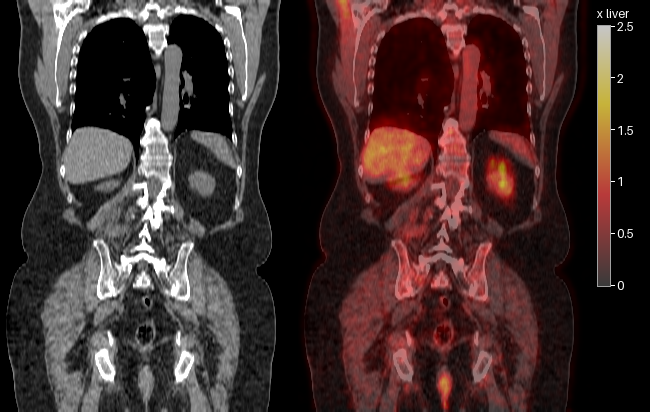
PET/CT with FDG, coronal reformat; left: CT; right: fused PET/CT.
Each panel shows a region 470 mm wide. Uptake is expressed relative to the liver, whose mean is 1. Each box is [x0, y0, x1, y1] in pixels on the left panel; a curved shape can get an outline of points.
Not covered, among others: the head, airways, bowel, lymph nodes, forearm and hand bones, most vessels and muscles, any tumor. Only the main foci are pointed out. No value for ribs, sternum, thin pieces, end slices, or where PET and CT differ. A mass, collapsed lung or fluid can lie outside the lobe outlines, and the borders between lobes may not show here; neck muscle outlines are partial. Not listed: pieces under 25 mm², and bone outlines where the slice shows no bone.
The plane lies in the back part of the trunk.
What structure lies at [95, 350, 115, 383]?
Right ischium, mean uptake 0.4 times the liver's.
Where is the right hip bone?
At [108, 334, 112, 345].
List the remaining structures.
Right kidney: [97, 181, 118, 189]
Pulmonary artery: [186, 78, 191, 90]
Right upper lobe: [78, 19, 149, 83]; mean uptake 0.3 times the liver's
Sacrum: [111, 262, 131, 296] and [154, 265, 174, 296] and [133, 272, 152, 286]; mean uptake 0.6 times the liver's
Vertebrae (parts of 13 levels): [143, 0, 158, 11] and [157, 6, 177, 18] and [128, 9, 147, 21] and [146, 25, 161, 27] and [148, 28, 166, 46] and [153, 44, 164, 55] and [149, 119, 155, 124] and [144, 122, 164, 139] and [143, 140, 171, 158] and [141, 162, 170, 183] and [134, 181, 147, 208] and [154, 184, 168, 211] and [137, 197, 141, 205] and outline 159,200 162,200 164,206 172,206 173,211 160,211 156,227 151,227 150,218 144,217 143,221 142,218 146,214 148,206 150,206 152,217 155,217 159,208 and [157, 215, 161, 227] and [139, 225, 150, 242] and [135, 237, 153, 252] and [124, 253, 161, 264]; mean uptake 0.7 times the liver's
Left ribs: [176, 6, 196, 15] and [166, 25, 168, 33] and [216, 25, 222, 33] and [225, 37, 229, 46] and [227, 53, 231, 61] and [228, 69, 232, 77] and [228, 84, 233, 93] and [229, 103, 232, 114] and [233, 134, 236, 143] and [238, 165, 240, 177] and [235, 200, 238, 208]
Left kidney: [189, 172, 213, 196]; mean uptake 1.3 times the liver's
Right gluteus maximus: [43, 265, 82, 411]; mean uptake 0.4 times the liver's
Left scapula: outline 233,3 236,3 236,5 240,9 240,18 243,31 243,36 245,37 245,46 246,47 246,93 245,94 245,99 243,99 243,94 245,90 245,81 246,80 246,69 245,68 246,65 246,53 244,46 244,37 242,36 240,22 238,21 237,18 235,18 234,15 230,15 230,12 227,11 227,9 225,8 225,6 232,6 and [216, 0, 221, 5]; mean uptake 0.4 times the liver's
Right gluteus medius: [83, 247, 99, 302]; mean uptake 0.4 times the liver's
Right scapula: outline 69,0 89,0 89,5 84,11 77,11 76,15 68,19 60,41 55,77 58,34 53,6 56,9 63,9 and [56, 81, 60, 105]; mean uptake 0.5 times the liver's
Aorta: [161, 47, 182, 130]; mean uptake 0.7 times the liver's
Right ilium: [94, 240, 112, 299]; mean uptake 0.7 times the liver's
Spleen: [191, 131, 234, 168]; mean uptake 0.6 times the liver's
Right deep back muscles: [107, 206, 136, 252] and [127, 0, 145, 8]; mean uptake 0.5 times the liver's
Right ribs: [98, 9, 133, 21] and [143, 28, 145, 33] and [79, 31, 85, 40] and [73, 47, 78, 52] and [71, 59, 76, 65] and [69, 72, 75, 77] and [69, 84, 74, 93] and [70, 103, 74, 114] and [67, 131, 70, 143] and [61, 165, 63, 177] and [67, 194, 71, 202]
Left gluteus medius: [189, 250, 207, 314]; mean uptake 0.3 times the liver's
Right lower lobe: [72, 59, 155, 158]; mean uptake 0.3 times the liver's
Left deep back muscles: [154, 228, 183, 252] and [157, 0, 175, 8]; mean uptake 0.3 times the liver's
Liver: [64, 128, 131, 183]; mean uptake on this slice 1.1 times the whole liver's mean
Left upper lobe: [168, 16, 227, 108]; mean uptake 0.2 times the liver's
Left gluteus maximus: [211, 275, 238, 411]; mean uptake 0.3 times the liver's
Left ischium: [175, 350, 193, 383]; mean uptake 0.3 times the liver's
Left ilium: [171, 243, 193, 299]; mean uptake 0.6 times the liver's
Left lower lobe: [174, 84, 230, 136]; mean uptake 0.3 times the liver's
Left hip bone: [176, 334, 180, 345]
Right humerus: [50, 0, 68, 8]
There is a focus of increased uptake in the right arm or shoulder (peak uptake 1.4 times the liver's mean), at [43, 0, 47, 2].